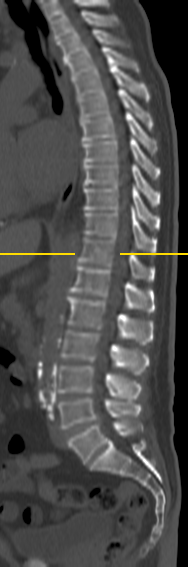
Sagittal CT along the spine; the yellow line, broken over the vertebra, marks the level of the next picture.
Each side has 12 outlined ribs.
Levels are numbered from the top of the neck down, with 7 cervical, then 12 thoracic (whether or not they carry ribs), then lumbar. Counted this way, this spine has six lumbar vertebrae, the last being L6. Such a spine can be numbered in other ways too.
The line runs through the body of T12.
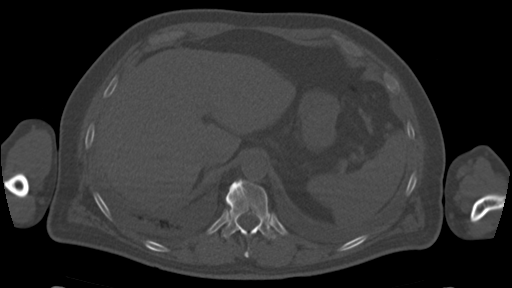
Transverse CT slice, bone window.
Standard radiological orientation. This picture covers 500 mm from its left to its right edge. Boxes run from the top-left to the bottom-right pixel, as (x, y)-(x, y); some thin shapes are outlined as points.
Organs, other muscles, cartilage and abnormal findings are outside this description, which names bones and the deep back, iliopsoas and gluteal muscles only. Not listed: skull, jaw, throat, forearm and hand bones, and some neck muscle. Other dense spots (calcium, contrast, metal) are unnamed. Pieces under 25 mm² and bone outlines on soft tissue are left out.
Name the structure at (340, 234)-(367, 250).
Left 11th rib.
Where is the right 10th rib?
At (94, 192)-(111, 219).
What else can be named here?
Left 9th rib: (408, 120)-(413, 136)
Right 8th rib: (104, 76)-(117, 96)
Left humerus: (470, 193)-(504, 222)
Left deep back muscles: (254, 239)-(316, 264)
Left 12th rib: (269, 213)-(288, 235)
Right humerus: (4, 173)-(28, 198)
Left 10th rib: (406, 171)-(416, 193)
Right 12th rib: (206, 212)-(228, 233)
T12 vertebra: (221, 179)-(274, 238)
Left 8th rib: (391, 86)-(399, 90)
Right 9th rib: (86, 122)-(94, 147)
Right 11th rib: (143, 240)-(166, 250)
Right deep back muscles: (181, 237)-(242, 261)